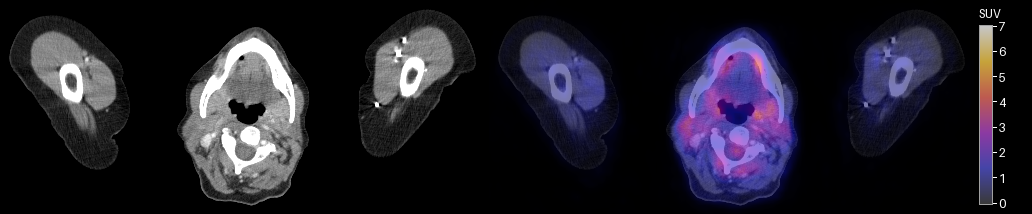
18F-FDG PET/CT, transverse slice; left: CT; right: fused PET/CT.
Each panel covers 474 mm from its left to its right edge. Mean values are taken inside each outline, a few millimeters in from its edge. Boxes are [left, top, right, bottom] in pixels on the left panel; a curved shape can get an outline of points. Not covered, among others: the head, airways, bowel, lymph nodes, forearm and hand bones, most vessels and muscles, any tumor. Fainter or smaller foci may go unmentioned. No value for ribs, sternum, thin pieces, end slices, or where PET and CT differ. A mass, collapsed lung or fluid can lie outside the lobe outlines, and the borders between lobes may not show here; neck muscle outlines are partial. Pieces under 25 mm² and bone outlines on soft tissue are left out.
Level of the upper cervical spine.
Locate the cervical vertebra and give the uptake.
At [241, 127, 258, 144] and outline 224,128 234,139 234,155 239,160 249,162 258,148 266,148 269,143 274,145 275,150 270,150 265,158 247,164 236,173 235,163 222,144; mean SUV 1.9.
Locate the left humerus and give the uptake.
At [400, 56, 424, 96]; mean SUV 0.8.
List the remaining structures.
Right humerus: [60, 63, 82, 102]; mean SUV 0.9